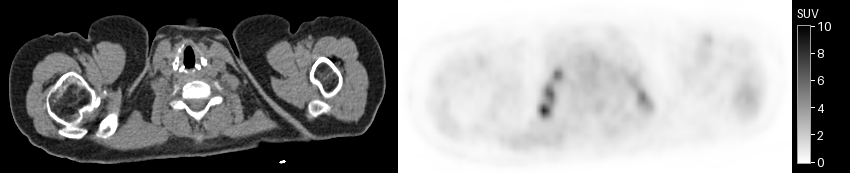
[18F]FDG PET/CT, axial view; CT on the left, PET in inverted gray scale on the right.
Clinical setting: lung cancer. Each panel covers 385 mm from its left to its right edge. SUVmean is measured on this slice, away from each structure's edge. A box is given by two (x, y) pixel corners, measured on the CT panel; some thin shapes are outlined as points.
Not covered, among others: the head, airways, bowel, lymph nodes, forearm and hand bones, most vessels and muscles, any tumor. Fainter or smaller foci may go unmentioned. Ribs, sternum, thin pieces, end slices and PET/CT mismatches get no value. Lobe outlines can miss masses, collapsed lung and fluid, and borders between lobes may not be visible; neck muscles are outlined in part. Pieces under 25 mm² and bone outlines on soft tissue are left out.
The slice passes through the lower neck.
| Structure | Location | Uptake |
|---|---|---|
| left paraspinal muscles (part) | (206, 109)-(228, 133) | mean SUV 1.5 |
| right paraspinal muscles (part) | (163, 114)-(190, 133) | mean SUV 1.5 |
| right clavicle | (99, 112)-(118, 136) | - |
| left humerus | (309, 57)-(342, 98) | mean SUV 1.0 |
| right humerus | (47, 72)-(96, 125) | mean SUV 0.8 |
| left scapula | (310, 101)-(330, 116) | - |
| right scapula | (60, 124)-(85, 138) | mean SUV 0.9 |
| cervical vertebrae (parts of two levels) | (183, 81)-(208, 97) and (171, 97)-(222, 119) | - |
Focal uptake in the lower neck, far right of the midline, at (141, 85)-(156, 117): SUV up to 8.6 here. A focus of increased uptake lies in the lower neck, right of the midline, in front of the spine, at (155, 70)-(163, 80); SUV up to 5.5 here. A focus of increased uptake lies in the lower neck, far left of the midline, at (241, 92)-(249, 103); SUV up to 5.2 here.